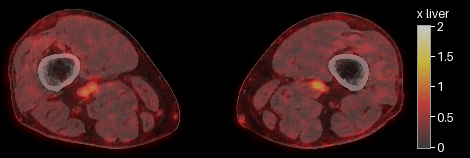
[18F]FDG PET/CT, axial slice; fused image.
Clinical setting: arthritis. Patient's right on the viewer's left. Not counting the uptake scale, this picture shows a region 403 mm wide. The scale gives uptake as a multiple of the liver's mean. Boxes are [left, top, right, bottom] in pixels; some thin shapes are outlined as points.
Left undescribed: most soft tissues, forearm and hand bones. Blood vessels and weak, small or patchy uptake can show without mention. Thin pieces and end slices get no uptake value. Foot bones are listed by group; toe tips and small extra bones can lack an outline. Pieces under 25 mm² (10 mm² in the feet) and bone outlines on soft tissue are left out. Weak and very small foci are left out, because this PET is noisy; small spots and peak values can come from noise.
The slice passes through the thighs.
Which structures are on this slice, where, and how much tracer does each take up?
The left femur is at [328, 53, 369, 89], mean uptake 0.1 times the liver's. Right femur [38, 52, 80, 91]: mean uptake 0.1 times the liver's.